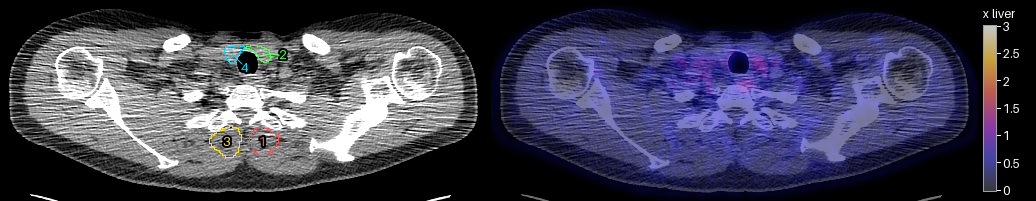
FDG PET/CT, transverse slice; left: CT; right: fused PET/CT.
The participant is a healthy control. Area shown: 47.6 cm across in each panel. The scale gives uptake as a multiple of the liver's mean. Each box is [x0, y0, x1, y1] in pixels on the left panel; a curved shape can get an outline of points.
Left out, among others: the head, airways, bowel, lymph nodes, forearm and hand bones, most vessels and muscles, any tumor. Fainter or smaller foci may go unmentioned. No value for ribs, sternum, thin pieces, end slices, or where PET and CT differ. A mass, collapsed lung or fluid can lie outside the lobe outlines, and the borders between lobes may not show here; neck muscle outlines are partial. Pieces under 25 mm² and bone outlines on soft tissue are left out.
Lower neck and top of the chest.
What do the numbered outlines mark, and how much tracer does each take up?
1: left deep back muscles, mean uptake 0.5 times the liver's
2: left thyroid lobe
3: right deep back muscles, mean uptake 0.5 times the liver's
4: right thyroid lobe
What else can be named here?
Left clavicle: [302, 35, 329, 54]; mean uptake 0.2 times the liver's
Right clavicle: [163, 35, 190, 51]; mean uptake 0.2 times the liver's
Left humerus: [391, 46, 441, 99]; mean uptake 0.2 times the liver's
Right humerus: [54, 47, 102, 99]; mean uptake 0.2 times the liver's
Left scapula: outline 366,72 374,77 389,76 404,103 388,105 387,117 351,146 351,159 340,160 322,147 312,149 312,139 318,144 335,139 344,127 343,123 347,122 344,120 347,116 364,106 366,97 360,81; mean uptake 0.3 times the liver's
Right scapula: outline 104,78 119,95 123,119 131,131 158,153 176,160 175,164 160,166 150,152 101,108 85,103; mean uptake 0.3 times the liver's
Vertebrae (parts of two levels): [226, 85, 262, 107] and [208, 108, 239, 130] and [249, 108, 281, 129]; mean uptake 0.6 times the liver's
Right ribs: [183, 91, 203, 100] and [186, 109, 220, 127]
Left ribs: [264, 90, 305, 103] and [270, 107, 305, 127]